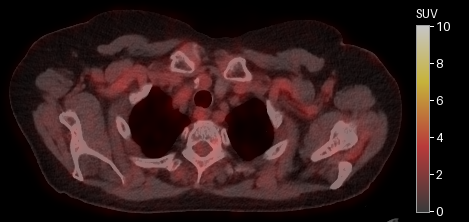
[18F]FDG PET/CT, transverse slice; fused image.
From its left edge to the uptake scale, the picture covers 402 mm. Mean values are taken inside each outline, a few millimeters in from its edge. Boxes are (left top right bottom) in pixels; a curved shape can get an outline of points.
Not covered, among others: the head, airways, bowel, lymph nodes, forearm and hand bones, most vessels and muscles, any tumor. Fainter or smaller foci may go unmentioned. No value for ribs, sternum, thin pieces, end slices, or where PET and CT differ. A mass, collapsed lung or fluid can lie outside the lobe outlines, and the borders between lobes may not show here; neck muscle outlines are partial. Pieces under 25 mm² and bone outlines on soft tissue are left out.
Level of the thoracic inlet.
| Structure | Location | Uptake |
|---|---|---|
| left upper lobe | (228 102 271 158) | SUVmean 0.4 |
| right upper lobe | (131 89 187 156) | SUVmean 0.6 |
| left thyroid lobe | (214 79 227 97) | - |
| left deep back muscles | (205 163 234 187) | SUVmean 1.1 |
| right deep back muscles | (166 161 195 185) | SUVmean 1.4 |
| left clavicle | (223 57 252 81) | SUVmean 1.3 |
| right clavicle | (169 50 194 73) | SUVmean 1.3 |
| left humerus | (344 119 357 139) | - |
| left scapula | (310 121 356 160) and (332 161 351 187) | SUVmean 1.4 |
| right scapula | outline 68,108 75,111 87,143 106,157 117,171 97,156 82,154 78,159 82,178 73,175 71,132 59,118 | SUVmean 1.2 |
| vertebrae (parts of two levels) | (182 125 229 176) and (168 160 179 169) | SUVmean 1.6 |
| right ribs | (130 86 150 105) and (117 118 130 139) and (182 129 187 137) and (135 154 173 166) | - |
| left ribs | (267 105 280 128) and (221 130 229 143) and (263 143 284 159) | - |